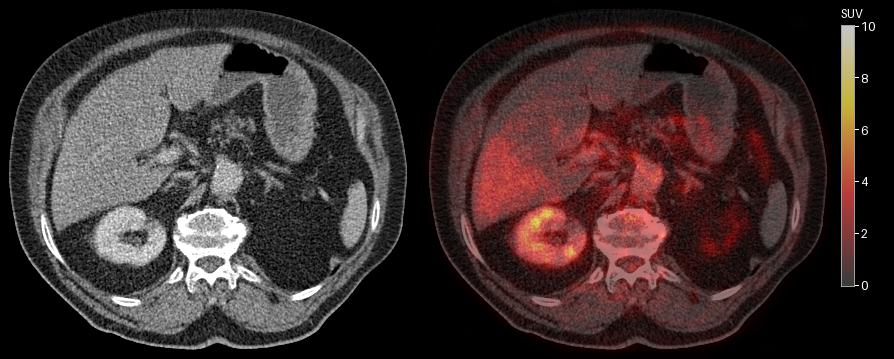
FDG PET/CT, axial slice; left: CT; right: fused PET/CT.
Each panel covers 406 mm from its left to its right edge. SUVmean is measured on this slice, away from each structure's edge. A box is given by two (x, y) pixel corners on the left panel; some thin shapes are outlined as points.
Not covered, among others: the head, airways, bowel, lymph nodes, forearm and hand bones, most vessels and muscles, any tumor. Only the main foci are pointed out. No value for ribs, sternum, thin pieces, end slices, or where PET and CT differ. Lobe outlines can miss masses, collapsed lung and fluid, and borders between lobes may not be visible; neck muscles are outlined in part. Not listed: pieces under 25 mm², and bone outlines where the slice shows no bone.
Abdomen.
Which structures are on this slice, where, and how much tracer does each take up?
Left adrenal: (256, 168)-(281, 192). The right adrenal is at (163, 181)-(178, 190). Right kidney, (96, 207)-(165, 264), mean SUV 4.0. The liver is at (51, 42)-(233, 230), mean SUV 1.7. Pancreas: (211, 115)-(255, 134). Spleen at (339, 182)-(367, 247). Stomach with its contents, (205, 42)-(316, 163), mean SUV 0.7. Aorta (211, 161)-(242, 195): mean SUV 3.0. The IVC is at (173, 170)-(193, 178). Portal or splenic vein, (143, 147)-(179, 166) and (319, 188)-(329, 200), mean SUV 2.4. Left paraspinal muscles, (219, 285)-(292, 326), mean SUV 0.9. The right paraspinal muscles are at (136, 287)-(205, 327), mean SUV 1.0. Vertebrae (parts of two levels) (177, 208)-(244, 235) and outline (242, 230) (244, 235) (229, 256) (230, 269) (236, 275) (235, 286) (231, 289) (228, 279) (221, 275) (212, 283) (200, 277) (193, 284) (195, 291) (190, 292) (186, 283) (190, 259) (177, 246) (176, 238) (196, 248) (221, 248) (235, 241): mean SUV 2.8. Right ribs: (42, 216)-(64, 263) and (169, 269)-(182, 281) and (113, 298)-(139, 306). Left ribs at (371, 202)-(378, 230) and (235, 266)-(259, 280) and (291, 285)-(319, 300).
Increased uptake in or close to the right kidney lies at (101, 208)-(135, 251), (125, 256)-(129, 261) and (145, 245)-(155, 257); brightest of these: SUV up to 7.0 here.